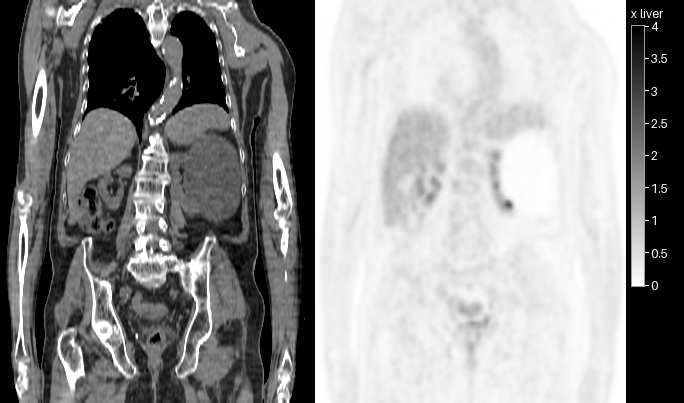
[18F]FDG PET/CT, coronal view; CT on the left, PET in inverted gray scale on the right.
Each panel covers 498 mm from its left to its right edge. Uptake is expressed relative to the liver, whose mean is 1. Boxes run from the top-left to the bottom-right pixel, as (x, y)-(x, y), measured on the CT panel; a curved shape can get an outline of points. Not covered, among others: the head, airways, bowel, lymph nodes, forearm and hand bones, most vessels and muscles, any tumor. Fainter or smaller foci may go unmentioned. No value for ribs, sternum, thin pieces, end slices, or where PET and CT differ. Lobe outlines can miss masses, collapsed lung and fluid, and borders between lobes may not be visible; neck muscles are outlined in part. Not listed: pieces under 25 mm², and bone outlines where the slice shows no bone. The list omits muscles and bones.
The plane lies in the middle of the trunk.
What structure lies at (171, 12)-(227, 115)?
Lower lobe of the left lung, about 0.2 x liver.
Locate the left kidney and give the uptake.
At (171, 153)-(193, 183) and (180, 194)-(200, 215); about 0.9 x liver.
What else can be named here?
Aorta: (149, 37)-(181, 121); about 0.7 x liver
Lower lobe of the right lung: outline (149, 41) (157, 58) (160, 59) (161, 65) (164, 66) (164, 80) (156, 99) (143, 112) (140, 140) (134, 122) (127, 115) (124, 115) (123, 111) (117, 111) (116, 108) (108, 108) (107, 105) (97, 105) (96, 108) (90, 108) (89, 111) (86, 111) (86, 109) (88, 103) (91, 100) (96, 100) (113, 78) (119, 78) (120, 75) (124, 75) (135, 65) (141, 53) (148, 46); about 0.3 x liver
Liver: (67, 109)-(136, 202); here 1.0 times the whole liver's mean
Spleen: (165, 103)-(228, 143); about 0.8 x liver
Upper lobe of the right lung: (88, 9)-(148, 86); about 0.2 x liver
Right kidney: (98, 172)-(123, 208) and (117, 166)-(131, 177); about 1.2 x liver
Middle lobe of the right lung: (88, 81)-(109, 102)
On PET there is increased uptake at (190, 203)-(195, 205), in or next to the left kidney (up to 2.8 x liver).